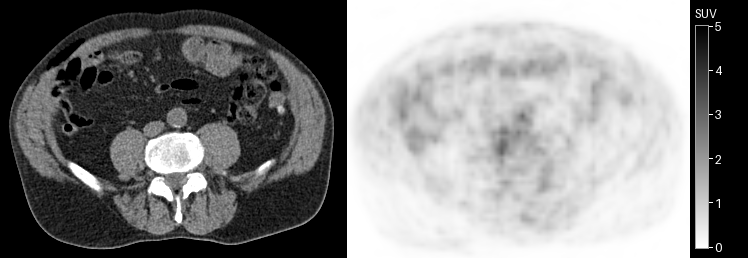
[18F]FDG PET/CT, transverse slice; left: CT; right: PET, darker meaning more uptake.
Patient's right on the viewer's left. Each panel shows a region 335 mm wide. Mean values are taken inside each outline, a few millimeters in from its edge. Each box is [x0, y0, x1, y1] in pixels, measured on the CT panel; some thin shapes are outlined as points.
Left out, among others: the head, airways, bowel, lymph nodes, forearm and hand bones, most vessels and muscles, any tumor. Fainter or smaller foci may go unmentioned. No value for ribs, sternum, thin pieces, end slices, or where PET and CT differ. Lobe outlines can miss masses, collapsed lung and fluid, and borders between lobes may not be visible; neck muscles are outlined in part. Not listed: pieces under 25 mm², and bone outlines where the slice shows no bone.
Level of the iliac crests.
Outlined structures:
Aorta: [166, 107, 186, 128]; SUVmean about 2.1
Inferior vena cava: [144, 121, 163, 135]; SUVmean about 1.8
Left deep back muscles: [187, 187, 236, 231]; SUVmean about 0.8
Right deep back muscles: [118, 195, 171, 232]; SUVmean about 0.7
Left psoas: [201, 124, 237, 166]; SUVmean about 0.9
Right psoas: [114, 130, 143, 175]; SUVmean about 0.9
Left ilium: [254, 159, 274, 177]
Right ilium: outline 66,161 74,162 81,169 93,175 102,184 102,189 97,191 84,183 70,171
Vertebrae (parts of two levels): [146, 133, 202, 172] and [187, 173, 206, 188] and [147, 178, 162, 192] and [183, 179, 202, 197] and [154, 184, 171, 200] and [175, 198, 182, 221]; SUVmean about 2.1